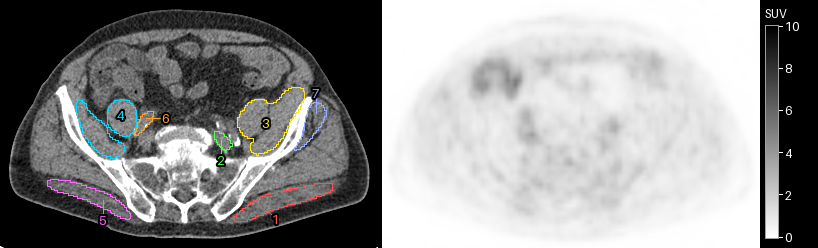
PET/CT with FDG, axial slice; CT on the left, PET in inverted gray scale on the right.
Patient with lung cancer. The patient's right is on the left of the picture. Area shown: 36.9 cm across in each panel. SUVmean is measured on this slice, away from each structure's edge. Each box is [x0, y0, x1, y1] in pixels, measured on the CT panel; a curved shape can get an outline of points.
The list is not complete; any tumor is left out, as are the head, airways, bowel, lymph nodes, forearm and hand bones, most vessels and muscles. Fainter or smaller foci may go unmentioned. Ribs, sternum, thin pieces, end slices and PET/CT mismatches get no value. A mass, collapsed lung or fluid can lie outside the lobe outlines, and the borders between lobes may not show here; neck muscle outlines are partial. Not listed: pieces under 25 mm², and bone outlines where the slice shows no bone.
The slice passes through the pelvis.
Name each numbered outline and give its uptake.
1: left gluteus maximus, SUVmean 0.8
2: left iliac vein
3: left iliopsoas, SUVmean 1.1
4: right iliopsoas, SUVmean 1.0
5: right gluteus maximus, SUVmean 0.7
6: right iliac artery
7: left gluteus minimus, SUVmean 1.0
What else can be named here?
Left iliac artery: [228, 130, 239, 146]
Right iliac vein: [139, 133, 150, 147]
Left deep back muscles: [191, 207, 210, 223]; SUVmean 1.0
Right deep back muscles: [157, 204, 178, 221]; SUVmean 0.9
Left gluteus medius: outline 330,116 335,116 340,125 344,148 340,169 329,175 310,176 263,192 251,192 262,177 310,145; SUVmean 1.0
Right gluteus medius: outline 37,117 47,119 64,147 110,179 116,192 86,179 51,175 37,169 31,155; SUVmean 1.0
Right gluteus minimus: outline 53,102 58,105 62,124 82,155 60,141 50,119 50,105; SUVmean 1.2
Left ilium: outline 307,97 312,99 295,146 261,174 236,209 217,219 211,210 239,178 245,160 270,153 282,141; SUVmean 1.6
Right ilium: outline 63,85 75,110 79,129 90,146 107,159 123,159 124,172 152,202 155,210 150,221 140,218 128,207 127,197 113,179 71,138 56,93; SUVmean 1.5
Sacrum: [124, 139, 244, 221]; SUVmean 1.8
There is increased uptake outside the named organs at [123, 71, 137, 89] (peak SUV 5.1 in this picture).